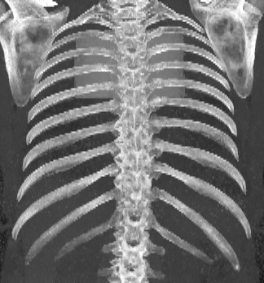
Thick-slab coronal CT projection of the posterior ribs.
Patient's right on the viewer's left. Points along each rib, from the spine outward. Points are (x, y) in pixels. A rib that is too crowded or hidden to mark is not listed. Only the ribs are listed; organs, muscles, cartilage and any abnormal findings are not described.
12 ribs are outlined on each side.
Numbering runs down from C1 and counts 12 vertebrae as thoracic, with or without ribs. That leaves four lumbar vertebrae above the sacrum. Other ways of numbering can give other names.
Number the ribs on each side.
Right 1st rib: (98, 10)
Left 1st rib: (156, 7)
Right 2nd rib: (99, 20) (59, 31)
Left 2nd rib: (157, 17) (200, 29)
Right 3rd rib: (100, 34) (79, 35) (59, 43)
Left 3rd rib: (159, 32) (179, 30) (201, 38)
Right 4th rib: (102, 52) (81, 52) (60, 57)
Left 4th rib: (160, 48) (181, 47) (202, 52)
Right 5th rib: (103, 67) (82, 71) (61, 76)
Left 5th rib: (161, 66) (182, 65) (203, 70)
Right 6th rib: (103, 86) (82, 91) (62, 96)
Left 6th rib: (161, 82) (182, 83) (203, 87)
Right 7th rib: (104, 106) (83, 112) (62, 118)
Left 7th rib: (162, 102) (183, 102) (204, 107)
Right 8th rib: (105, 127) (84, 132) (64, 139)
Left 8th rib: (163, 122) (184, 123) (205, 130)
Right 9th rib: (106, 148) (85, 155) (64, 163)
Left 9th rib: (164, 146) (185, 150) (206, 158)
Right 10th rib: (106, 171) (84, 182) (63, 192)
Left 10th rib: (164, 169) (185, 178) (205, 188)
Right 11th rib: (104, 197) (83, 210) (61, 224)
Left 11th rib: (163, 195) (183, 208) (203, 224)
Right 12th rib: (103, 227) (82, 238) (60, 254)
Left 12th rib: (161, 230) (181, 243) (202, 255)